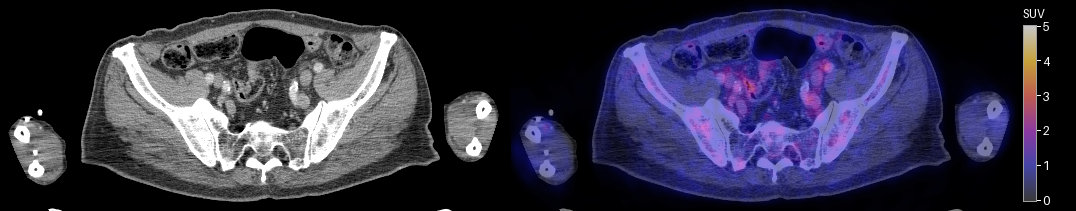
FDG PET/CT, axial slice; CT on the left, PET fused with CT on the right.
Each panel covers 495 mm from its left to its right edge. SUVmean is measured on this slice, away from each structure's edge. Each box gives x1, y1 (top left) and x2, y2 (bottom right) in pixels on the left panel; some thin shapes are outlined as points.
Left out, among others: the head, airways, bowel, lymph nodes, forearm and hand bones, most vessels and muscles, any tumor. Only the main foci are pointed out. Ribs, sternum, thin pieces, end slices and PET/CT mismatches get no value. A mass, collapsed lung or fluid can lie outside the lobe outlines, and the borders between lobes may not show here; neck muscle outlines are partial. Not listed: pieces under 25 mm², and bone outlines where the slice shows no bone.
Pelvis.
[{"structure": "left iliac artery", "location": "x1=313 y1=62 x2=323 y2=71"}, {"structure": "right iliac artery", "location": "x1=206 y1=73 x2=214 y2=81"}, {"structure": "left iliac vein", "location": "x1=299 y1=70 x2=311 y2=86"}, {"structure": "right iliac vein", "location": "x1=213 y1=75 x2=222 y2=88"}, {"structure": "left deep back muscles", "location": "x1=272 y1=167 x2=295 y2=185", "uptake": "SUVmean 0.7"}, {"structure": "right deep back muscles", "location": "x1=229 y1=166 x2=258 y2=185", "uptake": "SUVmean 0.8"}, {"structure": "left gluteus maximus", "location": "outline 393,127 397,129 397,142 385,154 335,177 320,182 310,180 310,173 333,156", "uptake": "SUVmean 0.7"}, {"structure": "right gluteus maximus", "location": "x1=124 y1=135 x2=218 y2=185", "uptake": "SUVmean 0.7"}, {"structure": "left gluteus medius", "location": "outline 404,58 414,76 414,95 408,112 347,140 346,135 355,122 392,89", "uptake": "SUVmean 0.8"}, {"structure": "right gluteus medius", "location": "outline 110,81 117,82 139,109 177,130 182,136 182,145 172,145 146,132 116,126 106,109 106,86", "uptake": "SUVmean 0.7"}, {"structure": "left gluteus minimus", "location": "outline 393,50 399,53 399,63 391,85 374,105 360,111 360,107 380,85", "uptake": "SUVmean 0.7"}, {"structure": "right gluteus minimus", "location": "outline 118,66 135,89 161,115 153,114 130,97 116,71"}, {"structure": "left iliopsoas", "location": "x1=313 y1=45 x2=379 y2=100", "uptake": "SUVmean 0.8"}, {"structure": "right iliopsoas", "location": "x1=142 y1=66 x2=208 y2=105", "uptake": "SUVmean 0.8"}, {"structure": "left ilium", "location": "outline 383,32 395,35 395,41 386,56 379,85 352,113 331,151 322,160 313,162 310,160 312,135 324,102 342,101 358,89 380,54", "uptake": "SUVmean 1.2"}, {"structure": "right ilium", "location": "outline 126,44 132,44 141,72 159,95 178,107 191,107 198,99 202,104 200,114 212,138 214,165 206,165 196,157 170,116 150,103 133,85 126,67 113,55 113,50", "uptake": "SUVmean 1.3"}, {"structure": "sacrum", "location": "x1=201 y1=104 x2=320 y2=169 and outline 252,156 263,164 274,156 280,161 280,165 266,169 263,180 261,178 263,175 262,169 257,166 246,165 247,159", "uptake": "SUVmean 1.1"}]